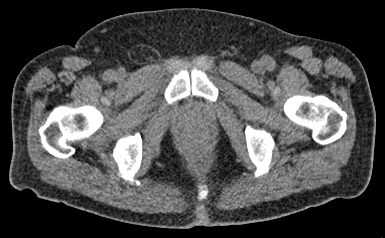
Axial CT, soft-tissue window.
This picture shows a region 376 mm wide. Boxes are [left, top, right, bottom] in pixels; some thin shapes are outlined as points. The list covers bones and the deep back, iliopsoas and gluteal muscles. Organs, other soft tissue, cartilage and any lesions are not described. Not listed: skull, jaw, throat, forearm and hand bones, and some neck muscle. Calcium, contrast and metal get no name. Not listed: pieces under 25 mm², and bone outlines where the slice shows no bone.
Pelvis.
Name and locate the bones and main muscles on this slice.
Left ischium: [245, 125, 273, 175]. Left pubic bone at [191, 68, 218, 101]. Right ischium at [114, 133, 141, 183]. Right pubic bone at [165, 70, 189, 103]. Coccyx or lowest sacrum at [199, 185, 207, 198]. Left femur: [283, 94, 346, 144]. Right femur at [39, 105, 103, 158]. Left gluteus maximus at [220, 144, 349, 209]. Right gluteus maximus at [37, 158, 181, 212]. Left iliopsoas: [279, 65, 309, 89]. Right iliopsoas: [73, 76, 101, 100].